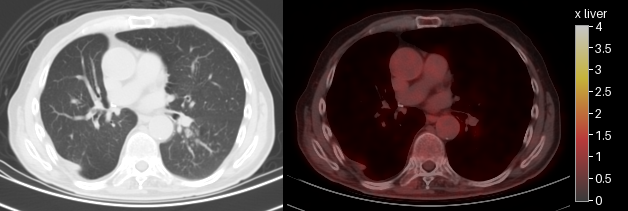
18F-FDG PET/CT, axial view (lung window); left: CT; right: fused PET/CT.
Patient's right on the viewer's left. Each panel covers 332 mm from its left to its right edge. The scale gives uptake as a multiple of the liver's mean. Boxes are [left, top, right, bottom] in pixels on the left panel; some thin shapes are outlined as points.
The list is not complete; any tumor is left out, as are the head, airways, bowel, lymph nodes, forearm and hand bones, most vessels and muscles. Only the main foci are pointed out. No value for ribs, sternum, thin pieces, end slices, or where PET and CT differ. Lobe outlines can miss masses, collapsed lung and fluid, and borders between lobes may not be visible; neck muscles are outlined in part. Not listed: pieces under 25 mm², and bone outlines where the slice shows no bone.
The slice passes through the chest.
On this slice:
- Lower lobe of the left lung: [160, 116, 240, 179]; about 0.2 x liver
- Lower lobe of the right lung: [40, 83, 137, 179]; about 0.2 x liver
- Middle lobe of the right lung: [98, 83, 106, 96]
- Upper lobe of the left lung: [116, 24, 246, 120]; about 0.2 x liver
- Upper lobe of the right lung: [40, 33, 109, 109]; about 0.2 x liver
- Aorta: [103, 47, 134, 79] and [149, 115, 173, 140]; about 0.7 x liver
- Pulmonary artery: [109, 54, 160, 105] and [183, 118, 189, 124]; about 0.7 x liver
- Left paraspinal muscles: [145, 179, 170, 190]
- Right paraspinal muscles: [115, 180, 136, 191]
- Left scapula: [234, 137, 257, 167]
- Right scapula: [25, 140, 51, 169]
- Sternum: [128, 16, 153, 27]
- Vertebrae (parts of two levels): [114, 133, 165, 185] and [136, 175, 146, 184]
- Right ribs: [39, 66, 47, 87] and [32, 100, 37, 114] and [36, 126, 43, 140] and [47, 146, 56, 164] and [111, 159, 126, 181] and [76, 180, 106, 188]
- Left ribs: [227, 46, 239, 62] and [244, 80, 250, 93] and [244, 105, 250, 118] and [236, 127, 244, 146] and [156, 158, 173, 181] and outline 222,169 221,174 209,183 200,186 189,186 180,183 181,181 195,182 206,179